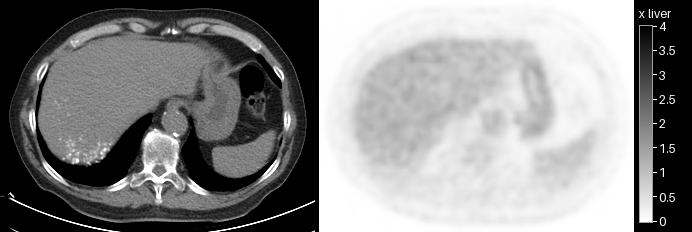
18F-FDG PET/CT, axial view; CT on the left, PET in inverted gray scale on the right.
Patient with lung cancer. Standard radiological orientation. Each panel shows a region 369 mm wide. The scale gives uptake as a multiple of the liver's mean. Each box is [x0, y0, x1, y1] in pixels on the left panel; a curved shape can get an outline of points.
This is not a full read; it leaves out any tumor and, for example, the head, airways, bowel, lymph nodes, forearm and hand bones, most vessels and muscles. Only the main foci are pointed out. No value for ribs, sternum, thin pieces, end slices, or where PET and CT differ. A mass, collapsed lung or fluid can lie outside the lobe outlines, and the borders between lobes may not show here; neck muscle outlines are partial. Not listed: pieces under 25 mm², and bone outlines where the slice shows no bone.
Lower chest and upper abdomen.
| Structure | Location | Uptake |
|---|---|---|
| liver | [38, 35, 213, 160] | mean uptake on this slice 1.0 times the whole liver's mean |
| left lower lobe | outline 192,131 202,162 211,171 226,179 243,179 255,175 271,162 270,165 256,179 233,190 202,187 190,174 183,153 183,147 and [272, 77, 279, 84] | mean uptake 0.4 times the liver's |
| right lower lobe | outline 148,115 149,124 143,130 132,161 124,174 110,184 92,185 66,178 53,169 39,144 38,133 47,151 57,161 71,166 97,165 114,151 123,136 139,120 | mean uptake 0.4 times the liver's |
| left upper lobe | [258, 56, 277, 76] | - |
| spleen | [212, 130, 275, 176] | mean uptake 0.8 times the liver's |
| stomach | [194, 63, 241, 139] | mean uptake 1.0 times the liver's |
| aorta | [161, 109, 187, 134] | mean uptake 0.9 times the liver's |
| inferior vena cava | [129, 104, 147, 116] | - |
| left deep back muscles | [163, 186, 214, 208] | mean uptake 0.3 times the liver's |
| right deep back muscles | [106, 185, 153, 204] | mean uptake 0.4 times the liver's |
| vertebrae (parts of two levels) | [130, 132, 184, 189] and [154, 185, 161, 201] | mean uptake 0.6 times the liver's |
| right ribs | [37, 64, 46, 80] and [29, 111, 35, 131] and [43, 163, 67, 185] and [110, 177, 131, 190] | - |
| left ribs | [274, 67, 283, 81] and [284, 112, 289, 129] and [260, 160, 278, 181] and [184, 180, 206, 194] | - |